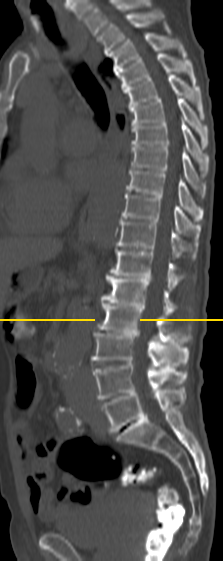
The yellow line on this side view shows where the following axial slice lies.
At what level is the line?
The line crosses the L2 vertebral body.
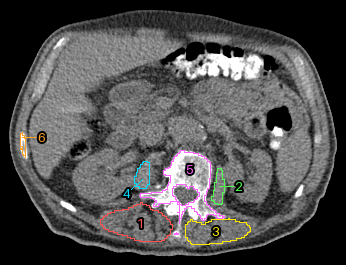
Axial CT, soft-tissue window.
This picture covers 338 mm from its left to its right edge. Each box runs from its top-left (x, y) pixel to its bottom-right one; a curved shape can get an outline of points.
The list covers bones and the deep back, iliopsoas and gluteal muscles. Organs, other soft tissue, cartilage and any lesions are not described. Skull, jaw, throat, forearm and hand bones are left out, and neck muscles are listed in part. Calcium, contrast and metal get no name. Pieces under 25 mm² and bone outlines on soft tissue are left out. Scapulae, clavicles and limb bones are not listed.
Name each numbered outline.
1: right deep back muscles
2: left psoas
3: left deep back muscles
4: right psoas
5: L2 vertebra
6: right 10th rib
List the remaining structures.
Part of L1: (167, 204) to (178, 214) and (188, 210) to (195, 218)
Left 11th rib: (296, 185) to (303, 195)
Right 11th rib: (60, 201) to (75, 211)